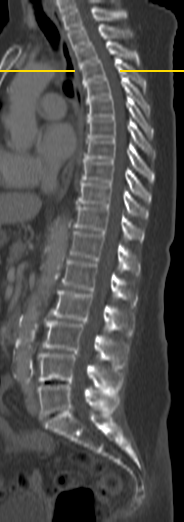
The yellow line on this side view shows where the following axial slice lies.
The line runs through the body of T4.
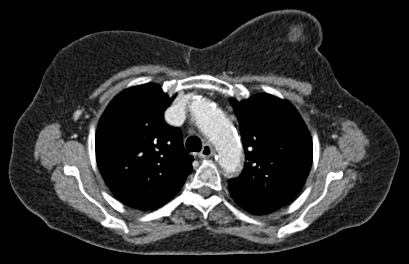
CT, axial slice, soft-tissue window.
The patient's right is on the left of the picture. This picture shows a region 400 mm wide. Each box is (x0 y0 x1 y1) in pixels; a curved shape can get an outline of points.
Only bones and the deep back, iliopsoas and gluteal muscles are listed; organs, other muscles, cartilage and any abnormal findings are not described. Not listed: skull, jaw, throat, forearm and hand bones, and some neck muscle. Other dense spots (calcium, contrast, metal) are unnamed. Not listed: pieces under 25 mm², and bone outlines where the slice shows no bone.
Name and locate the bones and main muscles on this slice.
[{"structure": "T4 vertebra", "location": "(192 162 220 190) and (187 196 220 216)"}, {"structure": "left 2nd rib", "location": "(262 86 282 98)"}, {"structure": "left 3rd rib", "location": "(313 134 318 168)"}, {"structure": "left 4th rib", "location": "(287 189 309 212)"}, {"structure": "left 5th rib", "location": "(226 201 256 222)"}, {"structure": "right 2nd rib", "location": "(128 77 149 85)"}, {"structure": "right 3rd rib", "location": "(89 126 95 168)"}, {"structure": "right 4th rib", "location": "(102 193 123 212)"}, {"structure": "right 5th rib", "location": "outline 188,186 188,191 182,201 168,215 141,219 172,202"}, {"structure": "sternum", "location": "(176 75 232 94)"}, {"structure": "left scapula", "location": "outline 331,172 342,174 328,183 322,198 306,211 303,218 306,225 278,235 282,227 296,220 321,196 327,175"}, {"structure": "right scapula", "location": "outline 65,166 77,169 83,190 109,215 123,221 126,230 102,223 101,220 105,215 101,208 81,191 75,176 65,173"}, {"structure": "left deep back muscles", "location": "(210 206 234 225)"}, {"structure": "right deep back muscles", "location": "(172 208 200 224)"}]